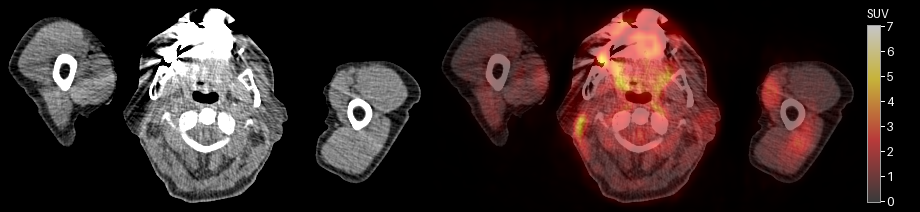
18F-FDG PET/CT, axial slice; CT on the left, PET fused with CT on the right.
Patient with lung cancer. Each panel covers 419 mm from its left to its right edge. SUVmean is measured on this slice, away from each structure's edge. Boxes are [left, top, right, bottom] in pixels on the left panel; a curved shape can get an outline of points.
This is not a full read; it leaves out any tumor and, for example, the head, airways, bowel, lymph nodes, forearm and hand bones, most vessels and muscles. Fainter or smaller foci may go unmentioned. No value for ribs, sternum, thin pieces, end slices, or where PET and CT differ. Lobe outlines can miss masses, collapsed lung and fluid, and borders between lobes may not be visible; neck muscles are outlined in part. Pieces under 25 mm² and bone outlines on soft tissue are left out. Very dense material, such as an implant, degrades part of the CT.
Level of the upper cervical spine.
| Structure | Location | Uptake |
|---|---|---|
| left humerus | [347, 98, 371, 130] | SUVmean about 0.7 |
| right humerus | [53, 54, 76, 90] | SUVmean about 0.6 |
| cervical vertebrae (parts of two levels) | [179, 110, 196, 131] and [200, 110, 215, 123] and [219, 112, 235, 134] and [162, 113, 173, 126] and [245, 119, 252, 126] and [182, 133, 227, 152] | - |
There is a focus of increased uptake at the level of the upper neck, far right of the midline (peak SUV 5.1 in this picture), at [141, 114, 154, 145]. Increased uptake at the level of the upper neck, near the midline, in front of the spine covers [163, 32, 241, 116] (peak SUV 5.0 in this picture). A focus of increased uptake lies at the level of the upper neck, over 4 cm in front of the spine, at [178, 18, 201, 35]; peak SUV 3.7 in this picture. A focus of increased uptake lies at the level of the upper neck, right of the midline, next to the spine, at [185, 102, 198, 111]; peak SUV 3.3 in this picture. There is a focus of increased uptake in the left arm or shoulder (peak SUV 2.9 in this picture), at [333, 83, 343, 94]. At the edge of a vertebra, degenerative change or muscle can take up FDG; infection, inflammation or a tumor can look the same.